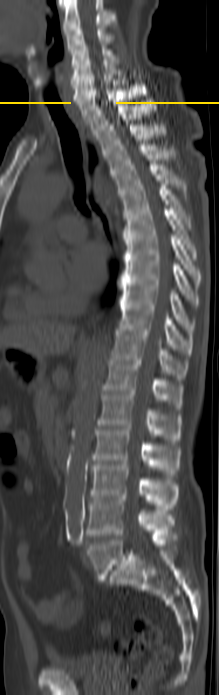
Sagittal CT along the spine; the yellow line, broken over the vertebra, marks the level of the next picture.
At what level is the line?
The slice is at C7.
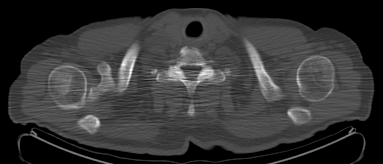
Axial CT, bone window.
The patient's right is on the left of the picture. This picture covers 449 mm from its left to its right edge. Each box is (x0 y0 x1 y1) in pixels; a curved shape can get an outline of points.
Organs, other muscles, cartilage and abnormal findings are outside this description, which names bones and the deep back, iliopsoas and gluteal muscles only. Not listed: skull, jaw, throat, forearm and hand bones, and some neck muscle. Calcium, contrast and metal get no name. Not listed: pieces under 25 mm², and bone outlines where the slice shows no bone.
The C7 vertebra is at (168 48 213 93). Part of T1 at (156 68 177 82) and (208 69 224 83) and (188 104 194 115). Right 1st rib at (150 69 159 72). The left clavicle is at outline 246,42 252,46 272,81 278,86 286,86 285,95 269,99 263,94. Right clavicle: (113 46 136 92). Left humerus at (295 56 333 100). Right humerus: (49 65 88 109). Left scapula: (288 106 311 123). The right scapula is at (86 65 114 102) and (77 113 99 132). Left deep back muscles (part) at (197 86 217 112). Right deep back muscles (part) at (162 83 183 109).